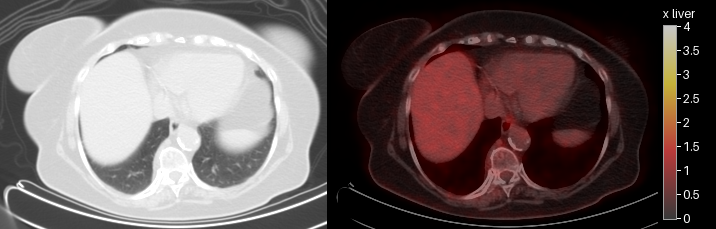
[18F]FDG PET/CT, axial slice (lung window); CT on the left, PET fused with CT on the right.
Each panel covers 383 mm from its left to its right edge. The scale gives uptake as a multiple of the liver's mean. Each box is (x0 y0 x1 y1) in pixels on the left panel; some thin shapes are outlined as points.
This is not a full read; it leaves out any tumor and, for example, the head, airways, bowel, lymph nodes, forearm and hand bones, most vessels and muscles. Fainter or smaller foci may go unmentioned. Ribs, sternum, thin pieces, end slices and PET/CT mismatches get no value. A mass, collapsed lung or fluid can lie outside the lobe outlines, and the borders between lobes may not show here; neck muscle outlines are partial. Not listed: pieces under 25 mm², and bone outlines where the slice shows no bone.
Lower chest and upper abdomen.
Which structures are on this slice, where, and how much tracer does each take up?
The liver is at (81 53 152 161), here 1.0 times the whole liver's mean. Left lower lobe outline 265,80 272,84 276,126 262,165 248,179 230,187 220,188 205,183 197,176 192,165 192,158 201,144 197,127 216,118 223,126 219,135 228,147 244,148 254,143 265,133 272,117 270,89: mean uptake 0.3 times the liver's. Right lower lobe outline 164,118 168,118 168,135 155,150 152,178 140,192 123,193 104,183 92,170 85,149 97,162 120,162 135,151 151,124 and (78 124 81 137): mean uptake 0.3 times the liver's. Right middle lobe at (113 44 141 52) and (99 54 108 60). The left upper lobe is at (255 66 268 79). Spleen at (224 129 254 143). The myocardium is at outline 224,55 234,55 243,64 244,74 240,89 224,112 211,119 197,119 185,107 185,91 210,64, mean uptake 0.6 times the liver's. Right atrium: (149 75 175 101). The left ventricle is at (195 61 238 109), mean uptake 0.6 times the liver's. Right ventricle, (158 52 222 92), mean uptake 0.6 times the liver's. Aorta (178 126 199 149): mean uptake 0.6 times the liver's. Inferior vena cava: (154 101 172 117). The left deep back muscles are at (181 185 209 198), mean uptake 0.3 times the liver's. Right deep back muscles, (145 189 172 204), mean uptake 0.5 times the liver's. Sternum: (177 38 183 41). The vertebrae (parts of two levels) are at (159 148 188 184) and (171 182 183 195) and (157 186 161 191). Right ribs: (99 45 112 55) and (78 68 87 82) and (75 98 78 116) and (79 144 103 187) and outline 158,171 162,176 155,190 146,196 134,198 154,182. Left ribs: (246 50 259 62) and (268 70 276 83) and (275 97 279 113) and (264 137 276 167) and (187 165 207 187).